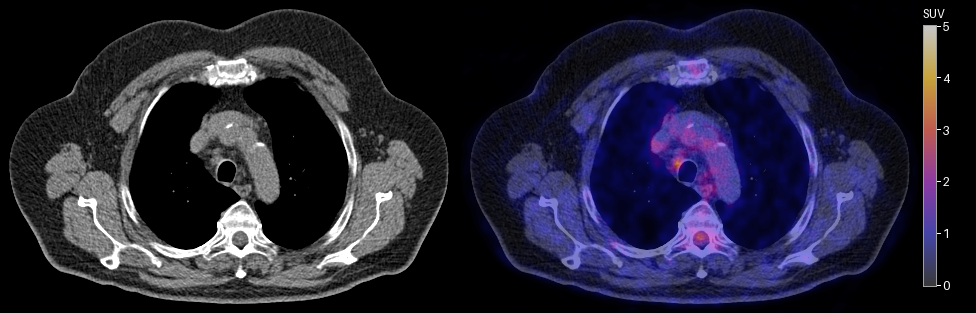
PET/CT with FDG, axial slice; left: CT; right: fused PET/CT.
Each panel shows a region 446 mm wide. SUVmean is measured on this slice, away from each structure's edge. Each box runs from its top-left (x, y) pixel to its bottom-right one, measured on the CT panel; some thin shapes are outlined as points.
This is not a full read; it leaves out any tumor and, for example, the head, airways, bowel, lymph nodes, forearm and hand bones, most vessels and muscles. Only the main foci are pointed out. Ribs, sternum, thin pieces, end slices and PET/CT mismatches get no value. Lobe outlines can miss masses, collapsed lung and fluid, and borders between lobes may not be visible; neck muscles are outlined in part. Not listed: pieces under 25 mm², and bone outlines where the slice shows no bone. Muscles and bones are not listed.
Chest.
On this slice:
- Left lower lobe: (285, 215) to (332, 248)
- Left upper lobe: (245, 80) to (347, 248); SUVmean 0.5
- Right upper lobe: (131, 84) to (238, 248); SUVmean 0.5
- Aorta: (239, 132) to (278, 197); SUVmean 1.4